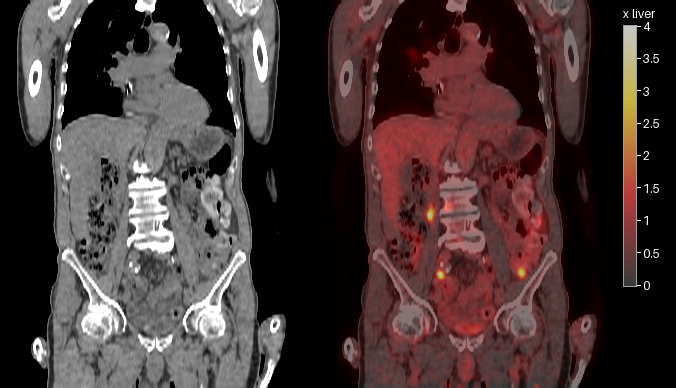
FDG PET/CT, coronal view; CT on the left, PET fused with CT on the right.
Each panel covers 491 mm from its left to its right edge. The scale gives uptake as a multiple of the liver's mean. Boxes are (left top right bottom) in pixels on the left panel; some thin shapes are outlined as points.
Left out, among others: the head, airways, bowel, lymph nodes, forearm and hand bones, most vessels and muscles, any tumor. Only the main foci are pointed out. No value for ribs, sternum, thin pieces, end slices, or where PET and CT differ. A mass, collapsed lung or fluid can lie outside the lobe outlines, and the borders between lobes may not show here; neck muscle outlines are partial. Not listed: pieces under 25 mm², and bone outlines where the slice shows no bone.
The plane lies in the middle of the trunk.
Urinary bladder (135 322 173 334): peak uptake 1.6 times the liver's mean. Gallbladder (86 166 96 193): mean uptake 0.5 times the liver's. The liver is at (62 116 145 240), here 1.0 times the whole liver's mean. Left lower lobe, (209 100 235 134), mean uptake 0.2 times the liver's. The right lower lobe is at (62 94 121 127), mean uptake 0.3 times the liver's. The right middle lobe is at (66 69 122 102), mean uptake 0.2 times the liver's. Left upper lobe, (152 0 226 105), mean uptake 0.2 times the liver's. Right upper lobe, (67 0 143 71), mean uptake 0.3 times the liver's. Pancreas: (177 156 190 165). The stomach is at (176 125 223 159), mean uptake 0.5 times the liver's. Myocardium: outline 171,84 190,84 191,88 195,88 209,106 208,118 205,121 201,121 200,124 171,124 170,121 163,121 158,115 158,110 161,113 165,113 170,119 179,119 180,122 196,122 204,112 202,103 196,96 193,96 192,93 187,93 186,90 169,90. Left atrium, (136 78 167 105), mean uptake 0.7 times the liver's. The right atrium is at (123 100 150 115), mean uptake 0.7 times the liver's. The left ventricle is at (160 91 203 121), mean uptake 0.6 times the liver's. Aorta, (144 128 166 165) and (151 25 167 37), mean uptake 0.9 times the liver's. Left iliac artery at (170 257 177 262). The left external iliac artery is at (184 288 188 293). Right iliac artery at (125 263 136 271). Right external iliac artery: (119 291 121 296). Left iliac vein at (154 250 169 259) and (183 294 190 306). The right iliac vein is at (128 250 138 262) and (121 291 128 303). Pulmonary artery (118 47 170 74): mean uptake 0.8 times the liver's. Left gluteus medius, (238 272 251 312), mean uptake 0.3 times the liver's. Right gluteus medius (54 275 69 315): mean uptake 0.3 times the liver's. Left gluteus minimus (226 272 241 318): mean uptake 0.3 times the liver's. Right gluteus minimus, (67 266 83 315), mean uptake 0.4 times the liver's. The left iliopsoas is at outline 170,203 189,241 199,281 208,282 209,278 215,278 216,275 219,275 211,290 208,291 203,299 198,299 197,303 195,299 192,299 185,272 178,256 177,244 170,224 and (210 338 225 353), mean uptake 0.3 times the liver's. Right iliopsoas, outline 121,216 124,216 127,228 124,256 118,281 115,285 115,299 108,299 103,291 92,281 85,269 95,272 96,275 106,274 108,260 114,246 and (82 341 97 353), mean uptake 0.4 times the liver's. The left ilium and acetabulum are at outline 235,253 244,253 245,259 241,265 237,266 227,287 222,291 220,312 205,312 195,331 185,331 182,324 185,313 188,312 193,304 200,304 201,300 205,300 209,296 219,278 231,265, mean uptake 0.4 times the liver's. Left pubic bone: (156 335 171 353). The right ilium and acetabulum are at outline 68,247 69,250 72,250 75,259 83,271 89,275 98,290 108,300 114,300 114,303 118,304 126,322 124,331 115,331 113,321 109,321 105,315 96,315 95,312 89,309 89,294 81,281 80,275 69,262 62,259 62,253, mean uptake 0.4 times the liver's. The right pubic bone is at (138 335 154 353). Left femur, (199 313 224 337), mean uptake 0.2 times the liver's. Right femur (81 310 112 337): mean uptake 0.2 times the liver's. Left humerus (253 28 266 80) and (241 0 261 15): mean uptake 0.2 times the liver's. Right humerus (29 59 41 96): mean uptake 0.2 times the liver's. Left scapula at (227 0 242 15). Right scapula, (48 0 71 21), mean uptake 0.4 times the liver's. The vertebrae (parts of five levels) are at (138 0 155 8) and (137 185 149 187) and (130 191 162 212) and (136 216 165 237) and (150 241 155 243), mean uptake 0.7 times the liver's. Right ribs: (89 0 93 2) and (74 19 80 27) and (65 44 70 52) and (62 63 66 71) and (61 84 66 96) and (58 106 62 118) and (56 135 60 149) and (61 166 68 177). Left ribs at (207 6 214 15) and (218 28 222 37) and (223 47 228 55) and (226 66 230 74) and (227 91 232 102) and (234 116 239 127) and (231 156 236 168).
There is also increased uptake at (207 269 213 277) and (126 272 132 277) (highest among them: peak uptake 3.7 times the liver's mean), outside the named organs. Uptake is also increased at (116 207 122 221) (peak uptake 3.7 times the liver's mean).